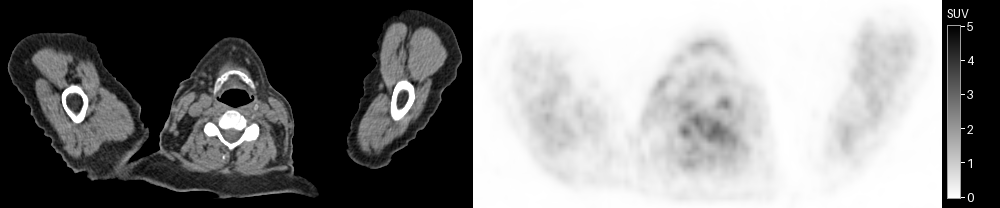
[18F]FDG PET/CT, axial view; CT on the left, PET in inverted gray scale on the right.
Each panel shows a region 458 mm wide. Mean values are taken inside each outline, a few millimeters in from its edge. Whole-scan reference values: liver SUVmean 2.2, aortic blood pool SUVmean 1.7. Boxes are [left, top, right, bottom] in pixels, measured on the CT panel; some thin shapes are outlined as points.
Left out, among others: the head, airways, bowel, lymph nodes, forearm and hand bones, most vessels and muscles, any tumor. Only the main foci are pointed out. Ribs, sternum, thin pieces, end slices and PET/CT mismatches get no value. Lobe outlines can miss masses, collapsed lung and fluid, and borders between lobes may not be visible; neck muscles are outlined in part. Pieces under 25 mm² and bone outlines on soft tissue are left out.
Middle of the neck.
Anatomy and uptake:
- Left humerus: [391, 80, 414, 121]; mean SUV 1.0
- Right humerus: [62, 85, 87, 123]; mean SUV 1.1
- Cervical vertebrae (parts of two levels): [222, 111, 241, 127] and [235, 117, 245, 129] and [219, 119, 225, 127] and outline 206,123 211,123 216,127 228,143 241,139 252,125 257,127 257,136 254,139 243,139 229,149 218,136 206,135